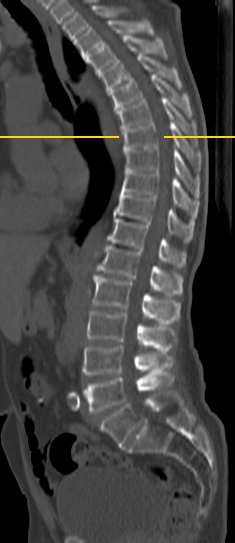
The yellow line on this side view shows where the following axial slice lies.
The slice is at T8.
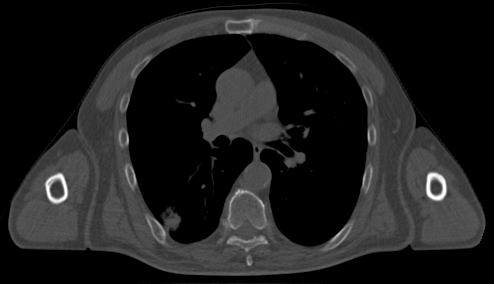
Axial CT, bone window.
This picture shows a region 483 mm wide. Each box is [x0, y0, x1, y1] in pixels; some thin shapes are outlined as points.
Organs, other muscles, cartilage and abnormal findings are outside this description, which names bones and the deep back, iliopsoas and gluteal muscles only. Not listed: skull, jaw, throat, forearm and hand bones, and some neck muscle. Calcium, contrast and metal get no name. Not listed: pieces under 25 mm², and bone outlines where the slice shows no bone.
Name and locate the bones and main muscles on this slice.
Anatomy:
Part of T7: [247, 256, 252, 264]
T8 vertebra: [227, 189, 266, 228] and [227, 237, 267, 250]
Left 4th rib: [336, 52, 355, 71]
Left 5th rib: [362, 86, 372, 107]
Left 6th rib: [367, 125, 375, 145]
Left 7th rib: [362, 165, 371, 194]
Left 8th rib: [321, 222, 352, 250]
Right 4th rib: [131, 57, 150, 78]
Right 5th rib: [121, 95, 129, 111]
Right 6th rib: [119, 129, 127, 148]
Right 7th rib: [125, 165, 137, 190]
Right 8th rib: [147, 215, 167, 245]
Right 9th rib: [219, 223, 228, 241]
Sternum: [225, 19, 256, 33]
Left humerus: [425, 171, 446, 201]
Right humerus: [45, 172, 68, 204]
Left deep back muscles: [255, 248, 290, 262]
Right deep back muscles: [201, 246, 241, 262]